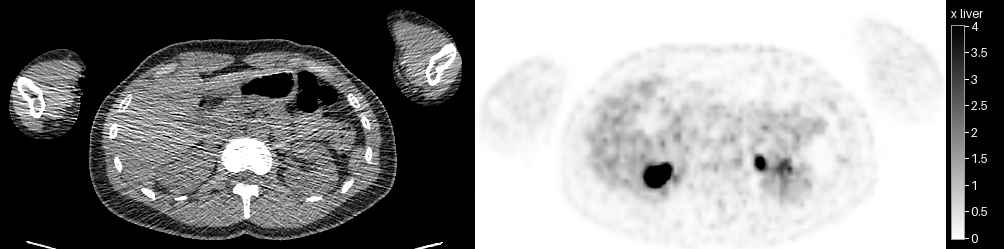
[18F]FDG PET/CT, axial view; left: CT; right: PET, darker meaning more uptake.
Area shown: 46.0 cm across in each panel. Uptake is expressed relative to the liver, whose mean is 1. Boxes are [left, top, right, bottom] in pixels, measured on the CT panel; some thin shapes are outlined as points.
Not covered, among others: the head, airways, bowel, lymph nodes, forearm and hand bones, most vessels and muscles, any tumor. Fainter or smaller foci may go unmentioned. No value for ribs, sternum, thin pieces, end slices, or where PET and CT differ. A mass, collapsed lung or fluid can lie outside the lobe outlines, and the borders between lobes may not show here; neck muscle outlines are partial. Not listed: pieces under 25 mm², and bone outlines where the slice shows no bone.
Abdominal level.
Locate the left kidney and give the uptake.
At [284, 142, 337, 195]; mean uptake 1.1 times the liver's.
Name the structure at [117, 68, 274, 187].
Liver, here 0.9 times the whole liver's mean.
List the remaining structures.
Inferior vena cava: [208, 122, 234, 141]; mean uptake 0.8 times the liver's
Right kidney: [158, 148, 214, 192]; above 4 times the liver's mean, the top of the scale
Left ribs: [348, 94, 359, 107] and [362, 117, 369, 128] and [365, 148, 370, 160] and [342, 180, 352, 193] and [307, 197, 319, 201]
Vertebra: [222, 138, 272, 174] and [234, 185, 258, 217]; mean uptake 0.8 times the liver's
Right humerus: [17, 76, 44, 117]; mean uptake 0.3 times the liver's
Pancreas: [214, 99, 290, 129]; mean uptake 0.7 times the liver's
Right ribs: [119, 97, 130, 111] and [110, 125, 116, 137] and [114, 157, 121, 171] and [142, 189, 155, 199]
Left humerus: [425, 43, 455, 84]; mean uptake 0.3 times the liver's
Spleen: [349, 148, 363, 173]
Left deep back muscles: [253, 194, 312, 225]; mean uptake 0.3 times the liver's
Right deep back muscles: [176, 192, 241, 224]; mean uptake 0.2 times the liver's
Right psoas: [217, 165, 224, 176]
Aorta: [248, 119, 268, 136]; mean uptake 0.7 times the liver's
Stomach: [241, 70, 297, 106]; mean uptake 0.1 times the liver's
On PET there is increased uptake at [279, 155, 293, 171] and [299, 159, 317, 177], in or next to the left kidney (brightest of these: peak above 4 times the liver's mean, the top of the scale). On PET there is increased uptake at [167, 162, 201, 188], in or next to the right kidney (peak above 4 times the liver's mean, the top of the scale).